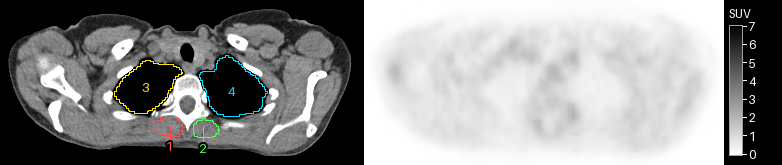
PET/CT with FDG, axial view; CT on the left, PET in inverted gray scale on the right.
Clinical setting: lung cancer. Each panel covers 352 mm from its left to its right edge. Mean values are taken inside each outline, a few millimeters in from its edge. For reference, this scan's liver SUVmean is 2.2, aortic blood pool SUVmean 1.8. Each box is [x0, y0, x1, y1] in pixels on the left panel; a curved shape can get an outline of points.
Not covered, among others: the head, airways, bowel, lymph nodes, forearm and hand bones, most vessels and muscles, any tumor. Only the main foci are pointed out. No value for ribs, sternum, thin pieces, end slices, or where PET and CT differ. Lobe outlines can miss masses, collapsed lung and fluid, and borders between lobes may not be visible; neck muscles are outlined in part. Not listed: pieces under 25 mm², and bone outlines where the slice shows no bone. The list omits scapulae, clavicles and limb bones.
Lower neck and top of the chest.
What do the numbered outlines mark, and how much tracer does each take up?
1: right deep back muscles, SUVmean 1.3
2: left deep back muscles, SUVmean 1.2
3: right upper lobe, SUVmean 0.5, well below the liver
4: left upper lobe, SUVmean 0.5, well below the liver
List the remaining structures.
Vertebrae (parts of two levels): [174, 74, 202, 96] and outline 195,97 209,113 195,118 188,127 176,115 159,118 155,116 161,109 168,108 175,99 179,110 184,116 188,116 195,108; SUVmean 1.4
Right ribs: [117, 67, 132, 77] and [105, 92, 111, 103] and [114, 111, 136, 119]
Left ribs: [243, 63, 261, 76] and [269, 89, 276, 99] and [202, 94, 206, 101] and [262, 103, 273, 114] and [225, 123, 241, 126]